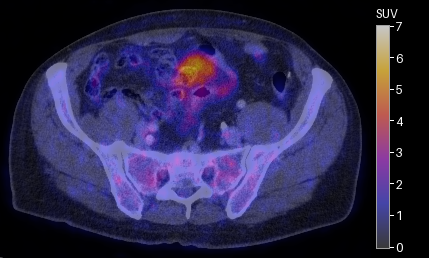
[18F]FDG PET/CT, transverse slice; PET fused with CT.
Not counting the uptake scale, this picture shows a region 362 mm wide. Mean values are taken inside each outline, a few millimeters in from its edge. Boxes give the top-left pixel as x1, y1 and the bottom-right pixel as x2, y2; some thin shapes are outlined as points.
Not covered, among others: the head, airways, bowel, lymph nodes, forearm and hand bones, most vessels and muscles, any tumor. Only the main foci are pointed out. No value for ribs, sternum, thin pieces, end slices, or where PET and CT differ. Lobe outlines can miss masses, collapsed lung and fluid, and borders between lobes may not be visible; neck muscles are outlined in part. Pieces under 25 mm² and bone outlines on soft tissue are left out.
Pelvis.
| Structure | Location | Uptake |
|---|---|---|
| left iliac artery | x1=237 y1=99 x2=244 y2=107 | - |
| right iliac artery | x1=148 y1=123 x2=156 y2=130 | - |
| left iliac vein | x1=225 y1=127 x2=241 y2=142 | - |
| right iliac vein | x1=136 y1=122 x2=147 y2=133 | - |
| left deep back muscles | x1=194 y1=200 x2=221 y2=223 | SUVmean 0.7 |
| right deep back muscles | x1=146 y1=200 x2=182 y2=223 | SUVmean 0.9 |
| left gluteus maximus | x1=250 y1=182 x2=315 y2=219 | SUVmean 0.7 |
| right gluteus maximus | outline 49,173 59,173 95,188 110,199 115,213 100,212 69,195 54,184 | SUVmean 0.8 |
| left gluteus medius | outline 334,100 341,107 342,132 338,147 326,166 272,189 263,189 263,180 274,163 307,145 322,130 328,108 | SUVmean 0.8 |
| right gluteus medius | x1=33 y1=110 x2=105 y2=184 | SUVmean 0.8 |
| left gluteus minimus | outline 323,105 326,110 318,132 309,141 291,149 294,143 313,126 | - |
| right gluteus minimus | outline 45,88 52,97 56,115 75,139 63,135 54,126 49,115 | - |
| left iliopsoas | x1=237 y1=80 x2=310 y2=142 | SUVmean 1.0 |
| right iliopsoas | x1=71 y1=93 x2=136 y2=141 | SUVmean 0.9 |
| left ilium | outline 314,68 326,71 332,82 319,100 312,124 304,135 269,163 252,201 241,215 230,218 226,205 245,178 246,150 254,145 276,142 293,130 310,101 | SUVmean 1.6 |
| right ilium | outline 59,62 65,63 68,98 81,129 103,145 117,140 124,143 122,172 142,200 139,218 128,215 117,206 102,160 60,119 46,76 46,70 | SUVmean 1.4 |
| sacrum | x1=122 y1=147 x2=247 y2=215 | SUVmean 1.8 |
Further areas of uptake in the abdomen or pelvis: x1=179 y1=56 x2=211 y2=83; peak SUV 5.7 in this picture.